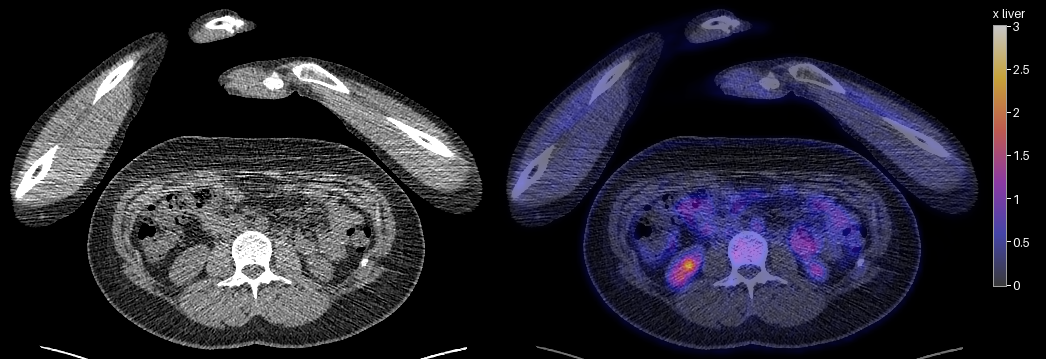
18F-FDG PET/CT, axial view; CT on the left, PET fused with CT on the right.
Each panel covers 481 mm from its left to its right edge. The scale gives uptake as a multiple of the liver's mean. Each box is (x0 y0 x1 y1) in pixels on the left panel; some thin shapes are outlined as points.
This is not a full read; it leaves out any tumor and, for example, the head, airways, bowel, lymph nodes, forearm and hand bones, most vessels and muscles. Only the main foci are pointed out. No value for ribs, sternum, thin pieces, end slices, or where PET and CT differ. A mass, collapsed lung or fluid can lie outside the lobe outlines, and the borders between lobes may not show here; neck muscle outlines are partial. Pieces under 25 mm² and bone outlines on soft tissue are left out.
Abdominal level.
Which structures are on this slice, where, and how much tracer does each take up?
| Structure | Location | Uptake |
|---|---|---|
| left kidney | (306 256 335 282) | - |
| right kidney | (168 244 209 285) | mean uptake 1.2 times the liver's |
| aorta | (254 217 269 231) | - |
| left deep back muscles | (261 284 325 323) | mean uptake 0.2 times the liver's |
| right deep back muscles | (182 288 251 324) | mean uptake 0.1 times the liver's |
| left psoas | (275 239 298 272) | mean uptake 0.2 times the liver's |
| right psoas | (207 242 229 275) | mean uptake 0.2 times the liver's |
| vertebra | outline 244,231 257,231 268,238 271,244 271,255 266,267 270,273 286,279 289,283 281,278 272,278 268,283 259,281 255,298 252,285 248,281 242,281 240,284 218,284 235,275 233,242 | mean uptake 0.8 times the liver's |
Increased uptake in or close to the right kidney lies at (189 262 196 268); peak uptake 2.5 times the liver's mean.